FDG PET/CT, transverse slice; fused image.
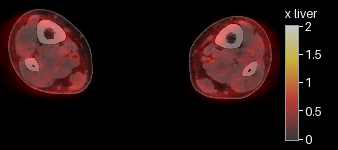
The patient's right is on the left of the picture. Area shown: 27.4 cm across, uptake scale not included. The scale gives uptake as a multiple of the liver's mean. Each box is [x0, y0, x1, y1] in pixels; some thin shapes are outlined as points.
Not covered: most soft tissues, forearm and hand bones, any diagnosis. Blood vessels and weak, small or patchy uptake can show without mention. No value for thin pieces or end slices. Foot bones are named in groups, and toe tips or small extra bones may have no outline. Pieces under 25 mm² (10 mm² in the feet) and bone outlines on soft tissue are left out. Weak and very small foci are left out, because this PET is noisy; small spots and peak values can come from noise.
Lower legs.
Left fibula: [244, 61, 256, 76]. Right fibula at [25, 57, 38, 70]. The left tibia is at [216, 23, 243, 48], mean uptake 0.3 times the liver's. Right tibia, [36, 18, 66, 44], mean uptake 0.3 times the liver's.